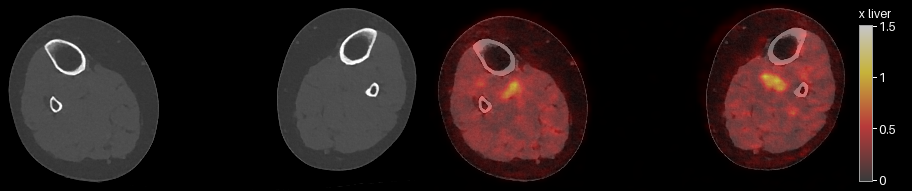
[18F]FDG PET/CT, axial slice (bone window); left: CT; right: fused PET/CT.
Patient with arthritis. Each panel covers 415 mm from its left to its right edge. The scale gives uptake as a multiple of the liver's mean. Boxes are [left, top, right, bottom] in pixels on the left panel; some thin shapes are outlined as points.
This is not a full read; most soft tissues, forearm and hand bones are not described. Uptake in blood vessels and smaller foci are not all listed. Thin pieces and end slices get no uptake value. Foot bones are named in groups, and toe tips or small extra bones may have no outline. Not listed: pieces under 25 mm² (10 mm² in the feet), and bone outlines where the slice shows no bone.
Lower legs.
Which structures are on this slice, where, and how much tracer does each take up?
| Structure | Location | Uptake |
|---|---|---|
| left fibula | [365, 82, 378, 97] | - |
| right fibula | [49, 96, 62, 112] | - |
| left tibia | [339, 27, 377, 65] | mean uptake 0.1 times the liver's |
| right tibia | [44, 38, 86, 75] | mean uptake 0.1 times the liver's |